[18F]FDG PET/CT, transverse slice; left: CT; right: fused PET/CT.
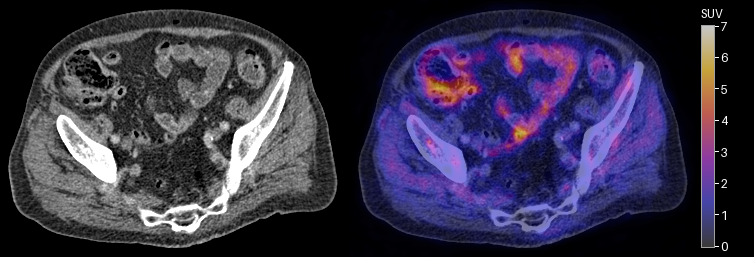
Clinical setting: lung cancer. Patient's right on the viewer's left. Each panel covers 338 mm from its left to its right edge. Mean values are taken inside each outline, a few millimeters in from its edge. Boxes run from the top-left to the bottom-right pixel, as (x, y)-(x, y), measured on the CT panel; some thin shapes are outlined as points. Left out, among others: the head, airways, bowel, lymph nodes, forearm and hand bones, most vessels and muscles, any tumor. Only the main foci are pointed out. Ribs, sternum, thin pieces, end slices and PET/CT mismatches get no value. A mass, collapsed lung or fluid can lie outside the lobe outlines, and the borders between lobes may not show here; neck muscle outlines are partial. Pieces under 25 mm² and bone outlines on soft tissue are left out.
The slice passes through the pelvis.
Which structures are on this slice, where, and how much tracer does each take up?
The left iliac artery is at (221, 121)-(229, 131). Right iliac artery at (111, 135)-(118, 143). Left iliac vein at (213, 127)-(223, 139). The right iliac vein is at (121, 138)-(132, 149). Left gluteus maximus outline (302, 158) (307, 158) (310, 163) (309, 183) (304, 188) (279, 192) (238, 216) (228, 214) (231, 204) (246, 197) (274, 173): mean SUV 1.1. Right gluteus maximus, (33, 184)-(144, 231), mean SUV 1.0. Left gluteus medius, (259, 98)-(313, 171), mean SUV 1.8. Right gluteus medius (27, 130)-(96, 194): mean SUV 1.8. Left gluteus minimus, outline (293, 80) (298, 80) (303, 87) (303, 95) (292, 122) (264, 145) (262, 141) (284, 111) (288, 86), mean SUV 1.6. Right gluteus minimus, outline (44, 120) (52, 124) (64, 148) (87, 172) (79, 171) (54, 156) (40, 129), mean SUV 1.4. The left iliopsoas muscle is at outline (276, 73) (280, 73) (280, 79) (263, 108) (252, 119) (244, 120) (228, 112) (227, 104) (231, 98) (240, 96) (252, 101) (264, 91), mean SUV 1.2. Right iliopsoas muscle, outline (56, 104) (85, 120) (97, 116) (106, 118) (110, 123) (106, 140) (97, 142) (91, 139) (67, 115) (54, 111), mean SUV 1.3. The left iliac bone is at outline (287, 61) (292, 64) (292, 72) (277, 120) (264, 136) (255, 156) (241, 170) (237, 188) (231, 191) (228, 173) (233, 157) (234, 133) (264, 108), mean SUV 1.7. Right iliac bone (57, 115)-(115, 182): mean SUV 1.8. Sacrum outline (224, 189) (227, 192) (226, 209) (218, 214) (208, 214) (192, 231) (174, 231) (167, 222) (147, 225) (142, 219) (142, 210) (161, 215) (174, 207) (191, 204) (206, 209) (222, 196): mean SUV 0.9.
Further areas of uptake in the abdomen or pelvis: (79, 79)-(104, 100), (164, 128)-(177, 139), (162, 55)-(170, 68) and (108, 83)-(125, 90); highest among them: SUV up to 6.1 here.